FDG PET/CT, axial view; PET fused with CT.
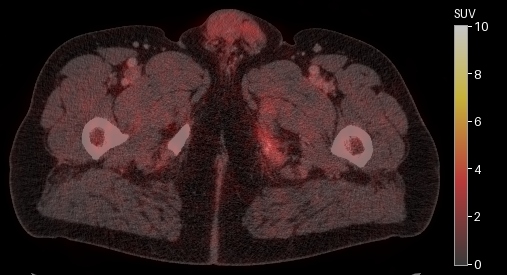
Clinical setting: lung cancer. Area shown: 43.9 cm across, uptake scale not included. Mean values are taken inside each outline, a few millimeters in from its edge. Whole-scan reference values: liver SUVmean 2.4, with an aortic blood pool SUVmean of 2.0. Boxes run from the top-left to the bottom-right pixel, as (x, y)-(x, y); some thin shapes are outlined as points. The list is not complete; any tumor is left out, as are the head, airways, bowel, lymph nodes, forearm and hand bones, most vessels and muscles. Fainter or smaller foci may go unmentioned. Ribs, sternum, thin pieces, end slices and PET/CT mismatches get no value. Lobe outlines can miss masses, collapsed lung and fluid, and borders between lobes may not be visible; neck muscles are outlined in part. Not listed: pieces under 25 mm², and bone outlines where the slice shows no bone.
Pelvic level.
| Structure | Location | Uptake |
|---|---|---|
| left gluteus maximus | (248, 181)-(400, 237) | mean SUV 0.7 |
| right gluteus maximus | (51, 170)-(178, 236) | mean SUV 0.6 |
| left ischium | (266, 142)-(270, 151) | - |
| right ischium | (168, 125)-(188, 154) | - |
| left femur | (329, 125)-(372, 166) | mean SUV 1.3 |
| right femur | (82, 117)-(130, 158) | mean SUV 1.4 |